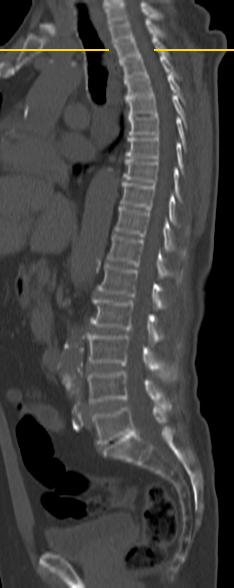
The yellow line on this side view shows where the following axial slice lies.
Level: T3.
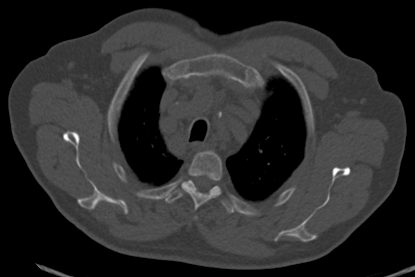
CT, axial slice, bone window.
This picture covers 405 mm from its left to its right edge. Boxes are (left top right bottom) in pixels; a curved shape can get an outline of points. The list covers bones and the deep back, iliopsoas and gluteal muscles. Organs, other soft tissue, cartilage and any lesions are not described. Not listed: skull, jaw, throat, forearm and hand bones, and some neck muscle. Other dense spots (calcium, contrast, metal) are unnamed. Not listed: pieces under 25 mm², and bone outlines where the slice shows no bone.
The T3 vertebra is at (189 151 221 179) and (182 187 221 207). Part of T4 at (166 190 181 201) and (222 200 233 212) and (182 180 194 187) and (211 187 219 192). The left 1st rib is at (259 76 264 83). The left 2nd rib is at outline 276,65 286,66 301,81 312,118 311,133 308,133 301,96. Left 3rd rib: (274 187 294 204). Left 4th rib at (230 196 254 213). The right 1st rib is at (162 65 174 79). The right 2nd rib is at outline 143,56 114,121 113,139 109,113 114,97 133,63. Right 3rd rib at (114 163 127 180). Right 4th rib at (139 180 180 198). Sternum: (188 54 247 83). Left scapula: outline 334,167 348,167 350,171 334,180 327,202 307,221 306,229 317,236 307,241 291,235 281,235 275,239 281,230 298,225 324,202. The right scapula is at outline 67,131 79,136 79,161 88,178 103,193 124,200 127,211 105,200 100,200 92,208 78,202 93,189 76,162 75,147 63,138. Left deep back muscles at (202 202 234 227). Right deep back muscles at (157 196 191 221).